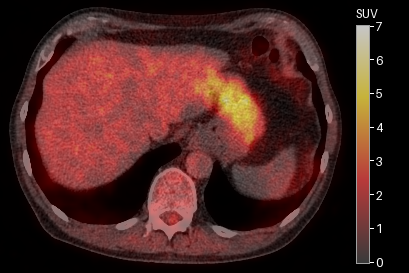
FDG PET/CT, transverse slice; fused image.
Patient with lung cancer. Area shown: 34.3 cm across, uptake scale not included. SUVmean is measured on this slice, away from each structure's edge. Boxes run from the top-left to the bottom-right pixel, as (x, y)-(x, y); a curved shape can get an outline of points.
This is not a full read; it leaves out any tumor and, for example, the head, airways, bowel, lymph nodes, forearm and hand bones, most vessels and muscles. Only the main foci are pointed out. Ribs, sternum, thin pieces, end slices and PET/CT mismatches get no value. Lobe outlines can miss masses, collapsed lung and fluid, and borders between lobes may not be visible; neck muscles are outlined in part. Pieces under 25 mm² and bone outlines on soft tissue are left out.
Level of the lung bases and upper abdomen.
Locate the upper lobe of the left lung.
At (298, 54)-(310, 71).
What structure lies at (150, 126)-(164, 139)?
IVC.
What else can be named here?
Right ribs: (36, 49)-(53, 70) and (20, 101)-(27, 119) and (24, 149)-(30, 174) and (51, 204)-(67, 220) and (116, 219)-(136, 229)
Right paraspinal muscles: (102, 229)-(164, 251); mean SUV 1.2
Left paraspinal muscles: (174, 231)-(252, 254); mean SUV 1.1
Stomach with its contents: (191, 72)-(264, 160); mean SUV 2.9; in or next to it: SUV up to 6.0 here
Lower lobe of the right lung: outline (64, 41) (67, 41) (66, 46) (39, 81) (41, 97) (30, 123) (39, 165) (51, 183) (65, 191) (98, 191) (121, 180) (151, 152) (171, 144) (178, 147) (175, 156) (156, 167) (140, 206) (118, 222) (85, 222) (60, 210) (48, 199) (31, 168) (27, 145) (28, 106) (40, 69) (50, 62) (57, 46); mean SUV 0.3, well below the liver
Lower lobe of the left lung: outline (305, 71) (312, 71) (315, 78) (326, 120) (323, 151) (317, 176) (306, 196) (283, 219) (272, 225) (249, 230) (225, 227) (210, 213) (205, 203) (205, 189) (210, 182) (214, 164) (218, 166) (221, 176) (234, 194) (262, 203) (287, 200) (303, 191) (313, 179) (316, 154) (324, 134) (318, 106) (314, 102) (313, 81) (304, 73); mean SUV 0.2, well below the liver
Liver: (34, 40)-(227, 186); mean SUV 2.0
Spleen: (231, 147)-(297, 199)
Left ribs: (307, 60)-(317, 70) and (325, 104)-(330, 120) and (321, 151)-(327, 171) and (281, 207)-(298, 225) and (212, 226)-(235, 236)
Aorta: (185, 151)-(212, 177); mean SUV 1.4, below the liver
Vertebra: (147, 167)-(196, 237); mean SUV 1.8